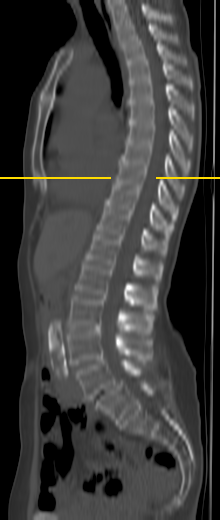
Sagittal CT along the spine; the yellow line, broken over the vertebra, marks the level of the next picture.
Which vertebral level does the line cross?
The line runs through the body of T9.
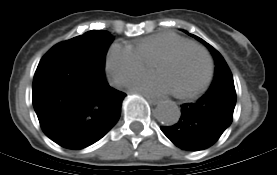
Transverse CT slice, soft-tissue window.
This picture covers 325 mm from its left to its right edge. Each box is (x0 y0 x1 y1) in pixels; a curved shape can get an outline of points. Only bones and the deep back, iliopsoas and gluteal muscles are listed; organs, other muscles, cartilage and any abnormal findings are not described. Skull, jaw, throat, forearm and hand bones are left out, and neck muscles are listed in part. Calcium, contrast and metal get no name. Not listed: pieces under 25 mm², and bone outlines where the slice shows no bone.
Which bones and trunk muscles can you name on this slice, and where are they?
[{"structure": "part of T8", "location": "(132 138 140 146)"}, {"structure": "T9", "location": "(112 96 152 140)"}, {"structure": "left rib 4", "location": "(197 32 216 47)"}, {"structure": "left rib 5", "location": "(234 77 240 95)"}, {"structure": "left rib 6", "location": "(233 105 239 120)"}, {"structure": "left rib 7", "location": "(219 129 229 145)"}, {"structure": "left rib 8", "location": "(186 151 206 158)"}, {"structure": "left rib 9", "location": "(151 122 171 145)"}, {"structure": "right rib 4", "location": "(69 32 75 36)"}, {"structure": "right rib 5", "location": "(30 59 38 76)"}, {"structure": "right rib 6", "location": "(26 88 31 105)"}, {"structure": "right rib 7", "location": "(31 112 39 129)"}, {"structure": "right rib 8", "location": "(44 137 62 152)"}, {"structure": "right rib 9", "location": "(84 129 117 152)"}, {"structure": "sternum", "location": "(125 24 144 35)"}, {"structure": "left paraspinal muscles", "location": "(139 140 174 157)"}, {"structure": "right paraspinal muscles", "location": "(101 139 131 156)"}]